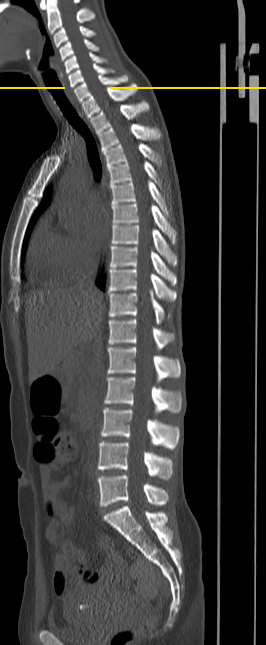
Sagittal CT along the spine; the yellow line, broken over the vertebra, marks the level of the next picture.
The line runs through the body of C7.
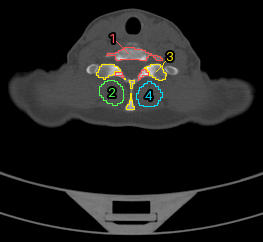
CT, axial slice, bone window.
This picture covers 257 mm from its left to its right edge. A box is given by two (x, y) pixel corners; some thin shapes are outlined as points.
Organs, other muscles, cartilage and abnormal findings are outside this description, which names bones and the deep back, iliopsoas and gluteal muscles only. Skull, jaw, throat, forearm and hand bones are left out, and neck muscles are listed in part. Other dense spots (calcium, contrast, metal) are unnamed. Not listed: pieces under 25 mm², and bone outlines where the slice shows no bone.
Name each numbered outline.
1: C7
2: right paraspinal muscles
3: T1
4: left paraspinal muscles
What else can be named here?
Left rib 1: (164, 66)-(178, 74)
Right rib 1: (86, 64)-(97, 73)